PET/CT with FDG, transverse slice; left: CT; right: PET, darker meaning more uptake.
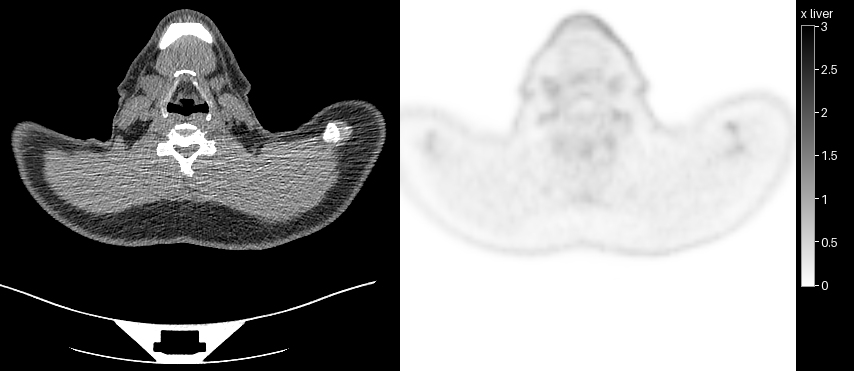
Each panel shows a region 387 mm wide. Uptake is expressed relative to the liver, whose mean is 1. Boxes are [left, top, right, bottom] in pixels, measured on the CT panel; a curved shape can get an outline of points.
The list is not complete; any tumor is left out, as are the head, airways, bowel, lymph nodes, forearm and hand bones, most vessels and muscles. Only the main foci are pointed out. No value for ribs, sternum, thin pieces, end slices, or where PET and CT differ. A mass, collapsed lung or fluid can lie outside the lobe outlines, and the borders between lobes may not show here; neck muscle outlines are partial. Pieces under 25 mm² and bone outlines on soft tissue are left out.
Level of the middle cervical spine.
[{"structure": "left deep back muscles (part)", "location": "[196, 162, 212, 183]"}, {"structure": "left clavicle", "location": "[323, 124, 339, 141]"}, {"structure": "cervical vertebrae (parts of two levels)", "location": "[176, 124, 195, 128] and outline 172,130 182,136 198,130 204,139 214,141 212,154 195,156 189,165 191,175 181,171 181,164 174,155 158,155 156,151 159,142 170,140 168,133", "uptake": "mean uptake 0.5 times the liver's"}]